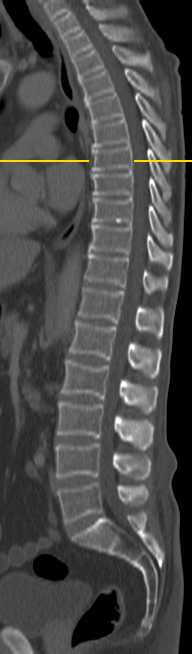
The yellow line on this side view shows where the following axial slice lies.
The line runs through the body of T7.
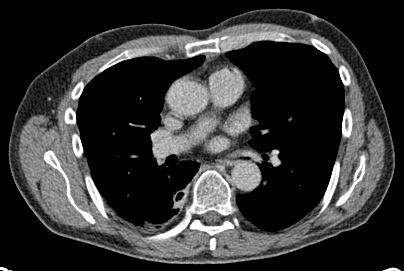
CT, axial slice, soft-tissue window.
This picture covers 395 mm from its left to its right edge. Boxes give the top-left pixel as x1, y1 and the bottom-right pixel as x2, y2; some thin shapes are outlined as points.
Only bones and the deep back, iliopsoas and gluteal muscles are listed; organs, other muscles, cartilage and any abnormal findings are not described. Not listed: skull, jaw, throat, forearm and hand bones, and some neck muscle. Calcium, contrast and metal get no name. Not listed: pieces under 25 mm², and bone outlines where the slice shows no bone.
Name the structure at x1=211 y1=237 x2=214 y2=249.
Part of T6.
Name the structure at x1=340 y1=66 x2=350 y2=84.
Left 5th rib.
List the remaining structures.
Right scapula: outline 48,151 54,154 65,174 74,203 87,212 93,222 87,220 69,200 63,175 44,158
Right 6th rib: x1=74 y1=136 x2=82 y2=156
Right 7th rib: x1=86 y1=177 x2=106 y2=217
Sternum: x1=186 y1=39 x2=220 y2=55
Right 8th rib: outline 188,210 191,213 190,219 181,230 165,240 153,241 148,239 170,231 183,220
Left 3rd rib: x1=277 y1=33 x2=295 y2=41
Left 4th rib: x1=312 y1=40 x2=330 y2=53
T7 vertebra: x1=192 y1=171 x2=230 y2=215 and x1=191 y1=222 x2=233 y2=233
Right deep back muscles: x1=171 y1=231 x2=206 y2=250
Right 5th rib: x1=66 y1=110 x2=74 y2=122
Left scapula: x1=337 y1=158 x2=364 y2=204
Left 6th rib: x1=342 y1=111 x2=351 y2=136
Left deep back muscles: x1=218 y1=233 x2=256 y2=252
Right 3rd rib: x1=101 y1=51 x2=130 y2=70
Left 7th rib: x1=320 y1=163 x2=339 y2=213
Right 4th rib: x1=72 y1=83 x2=82 y2=99